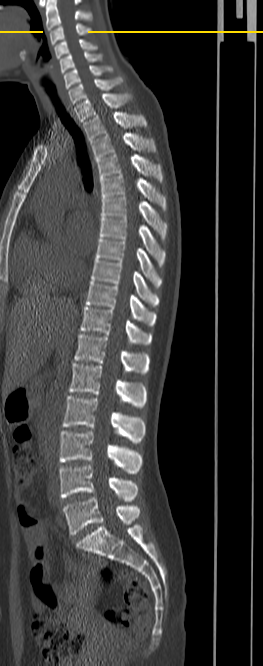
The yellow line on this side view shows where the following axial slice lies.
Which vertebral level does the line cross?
The slice is at C3.
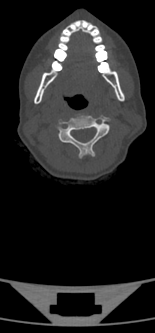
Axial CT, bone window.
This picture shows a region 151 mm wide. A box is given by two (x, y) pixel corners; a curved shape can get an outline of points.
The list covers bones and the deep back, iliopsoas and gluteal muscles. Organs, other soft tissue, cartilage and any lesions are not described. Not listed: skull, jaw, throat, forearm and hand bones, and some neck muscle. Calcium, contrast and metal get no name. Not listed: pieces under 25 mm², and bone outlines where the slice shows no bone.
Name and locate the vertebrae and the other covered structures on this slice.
Structures:
C3 vertebra: (57, 116)-(110, 158)